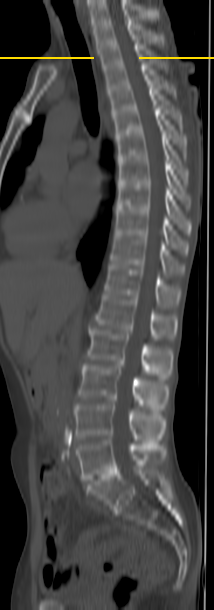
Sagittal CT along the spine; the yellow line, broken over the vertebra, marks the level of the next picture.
Level: T3.
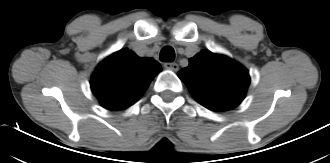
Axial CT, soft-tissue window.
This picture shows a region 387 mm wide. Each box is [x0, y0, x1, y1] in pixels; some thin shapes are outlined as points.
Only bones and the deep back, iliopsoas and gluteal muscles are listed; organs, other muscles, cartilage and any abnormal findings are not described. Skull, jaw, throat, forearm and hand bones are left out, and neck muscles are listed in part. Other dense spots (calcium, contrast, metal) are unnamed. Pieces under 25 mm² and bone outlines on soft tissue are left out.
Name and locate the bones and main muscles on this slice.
Structures:
- T3: [154, 70, 181, 92] and outline 152,98 160,99 167,104 180,100 183,100 183,102 169,115 167,121 163,112 151,101
- Part of T4: [185, 107, 195, 116] and [141, 106, 148, 112] and [175, 97, 182, 100]
- Left rib 1: [206, 42, 229, 56]
- Left rib 2: [250, 68, 258, 85]
- Left rib 3: [240, 97, 250, 111]
- Left rib 4: [195, 105, 219, 120]
- Right rib 1: [99, 40, 123, 60]
- Right rib 2: [83, 82, 90, 98]
- Right rib 3: [94, 106, 107, 116]
- Right rib 4: [128, 102, 140, 113]
- Left clavicle: [174, 23, 198, 41]
- Right clavicle: [133, 21, 156, 39]
- Left scapula: outline 280,89 289,90 290,93 279,97 272,111 254,126 259,140 251,142 248,128 240,124 232,125 212,138 213,133 230,123 244,119 251,121 263,116 269,110 275,92
- Right scapula: outline 53,86 60,89 65,102 74,112 93,113 117,132 93,117 86,117 77,122 78,139 72,139 69,136 72,124 60,103 53,96 43,93 44,88
- Left paraspinal muscles: [172, 110, 195, 131]
- Right paraspinal muscles: [138, 108, 162, 129]